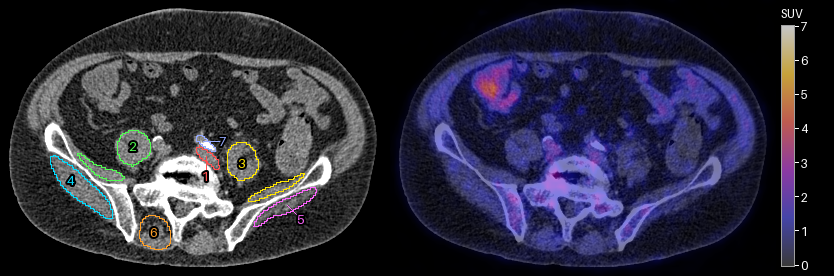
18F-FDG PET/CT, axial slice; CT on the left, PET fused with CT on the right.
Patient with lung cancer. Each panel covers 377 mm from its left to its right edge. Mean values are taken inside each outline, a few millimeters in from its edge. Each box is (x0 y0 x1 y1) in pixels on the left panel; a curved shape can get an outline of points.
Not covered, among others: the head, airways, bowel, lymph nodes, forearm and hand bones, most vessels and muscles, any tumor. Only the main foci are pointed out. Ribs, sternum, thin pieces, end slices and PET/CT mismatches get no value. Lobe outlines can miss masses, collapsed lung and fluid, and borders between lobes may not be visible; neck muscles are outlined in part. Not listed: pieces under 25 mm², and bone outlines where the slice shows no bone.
The slice passes through the pelvis.
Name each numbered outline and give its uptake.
1: left iliac vein
2: right psoas and iliacus, mean SUV 1.0
3: left psoas and iliacus, mean SUV 0.8
4: right gluteus medius, mean SUV 0.9
5: left gluteus medius, mean SUV 0.7
6: right paraspinal muscles, mean SUV 0.9
7: left iliac artery
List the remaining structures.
Right iliac artery: (153 136 162 144)
Right iliac vein: (154 144 169 158)
Left paraspinal muscles: (185 227 222 254); mean SUV 0.8
Left iliac bone: outline 320,155 329,158 329,178 263,208 230,251 225,230 233,225 242,209 295,187; mean SUV 1.2
Right iliac bone: outline 51,121 59,125 70,151 97,178 106,184 126,186 136,224 132,240 128,241 117,228 113,204 105,190 72,161 48,149 45,129; mean SUV 1.6
Sacrum: (133 175 232 229); mean SUV 1.8
Vertebra: (162 156 216 180); mean SUV 1.4
There is increased uptake outside the named organs at (100 85 105 95) (SUV up to 4.6 here).